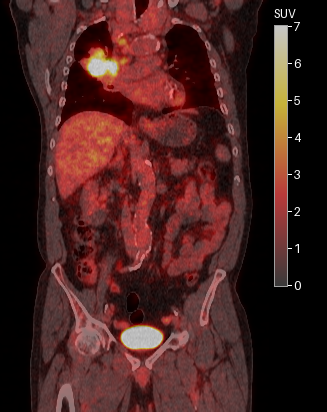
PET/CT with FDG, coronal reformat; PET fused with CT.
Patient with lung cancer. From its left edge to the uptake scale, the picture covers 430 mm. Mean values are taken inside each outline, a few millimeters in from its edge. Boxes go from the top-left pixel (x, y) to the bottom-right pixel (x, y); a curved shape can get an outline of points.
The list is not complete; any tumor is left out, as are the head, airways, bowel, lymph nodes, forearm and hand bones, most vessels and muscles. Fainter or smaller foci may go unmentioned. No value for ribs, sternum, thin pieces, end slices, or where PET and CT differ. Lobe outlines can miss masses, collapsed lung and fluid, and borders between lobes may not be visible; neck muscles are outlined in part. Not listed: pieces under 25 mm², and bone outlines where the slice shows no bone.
The plane lies in the middle of the trunk.
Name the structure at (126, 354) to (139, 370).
Right pubic bone.
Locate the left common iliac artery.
At (145, 249) to (148, 256).
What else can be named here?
Left upper lobe: (166, 24) to (215, 96); SUVmean 0.7, well below the liver
Right ilium and acetabulum: outline (56, 262) (60, 266) (60, 272) (65, 284) (83, 305) (86, 312) (95, 320) (100, 320) (111, 333) (114, 342) (108, 349) (103, 347) (91, 334) (79, 334) (75, 330) (76, 320) (70, 300) (52, 272) (52, 266); SUVmean 1.2
Liver: (54, 112) to (121, 198) and (123, 133) to (128, 143); SUVmean 2.7
Right gluteus medius: (41, 279) to (59, 344); SUVmean 0.5
Right iliac artery: outline (138, 249) (144, 249) (144, 256) (138, 267) (131, 269) (130, 271) (127, 269) (126, 271) (120, 272) (119, 270) (121, 268) (125, 268) (134, 261) and (104, 303) to (108, 312); SUVmean 1.8, below the liver
Right thyroid lobe: (129, 2) to (134, 20)
Urinary bladder: (121, 326) to (162, 349); peak above SUV 7, the top of the scale
Left ilium: outline (217, 268) (223, 270) (224, 274) (217, 283) (209, 303) (208, 319) (204, 325) (200, 325) (202, 305) (211, 287); SUVmean 1.3
Right upper lobe: (70, 22) to (111, 72); SUVmean 0.7, well below the liver
Spleen: (215, 144) to (230, 160)
Left gluteus medius: (220, 285) to (234, 325); SUVmean 0.5
Right iliopsoas: outline (107, 258) (109, 260) (109, 269) (106, 286) (101, 298) (101, 317) (100, 319) (95, 319) (87, 310) (87, 307) (68, 287) (66, 281) (69, 281) (73, 287) (80, 290) (82, 288) (95, 290) (101, 278) (103, 262) and (73, 361) to (83, 379); SUVmean 0.7
Left iliac artery: (171, 305) to (179, 315)
Stomach: (146, 114) to (196, 145); SUVmean 1.2, below the liver
Inferior vena cava: (121, 202) to (135, 252) and (118, 124) to (125, 139); SUVmean 1.6, below the liver
Right humerus: (49, 0) to (59, 3)
Left atrium: (126, 77) to (168, 104); SUVmean 2.2, below the liver
Right middle lobe: (68, 71) to (102, 89)
Right clavicle: (99, 0) to (107, 1)
Left acetabulum and pubic bone: outline (183, 330) (187, 331) (185, 344) (179, 345) (175, 349) (166, 347) (153, 361) (151, 368) (148, 368) (146, 360) (149, 356) (164, 344) (173, 331) (175, 333); SUVmean 1.1
Left lower lobe: (183, 90) to (219, 108) and (162, 109) to (173, 113); SUVmean 0.8, well below the liver
Myocardium: (168, 86) to (183, 106); SUVmean 2.6, similar to the liver
Right external iliac vein: (103, 311) to (110, 321)
Left clavicle: (168, 0) to (177, 6)
Aorta: (132, 154) to (155, 248) and (131, 37) to (156, 53); SUVmean 2.0, below the liver
Right femur: (74, 331) to (99, 355) and (56, 382) to (73, 411); SUVmean 0.8
Right adrenal gland: (109, 150) to (121, 169)
Right gluteus minimus: (57, 287) to (70, 342); SUVmean 0.7
Left ribs: (172, 19) to (181, 23) and (192, 26) to (199, 31) and (205, 41) to (209, 50) and (210, 60) to (214, 66) and (214, 73) to (218, 81) and (217, 88) to (221, 96) and (221, 105) to (225, 113) and (228, 124) to (232, 134) and (233, 146) to (236, 154) and (234, 176) to (238, 183)
Left external iliac or femoral vein: (172, 315) to (178, 325)
Right kidney: (80, 180) to (105, 226)
Left thyroid lobe: (138, 7) to (151, 25); SUVmean 2.1, below the liver
Pulmonary artery: (108, 56) to (159, 80); SUVmean 1.8, below the liver
Right lower lobe: (59, 84) to (131, 126); SUVmean 0.9, well below the liver
Right scapula: (45, 69) to (49, 91)
Right ribs: (95, 17) to (103, 23) and (77, 26) to (84, 33) and (70, 43) to (73, 50) and (66, 56) to (70, 63) and (64, 67) to (67, 76) and (62, 82) to (65, 89) and (59, 97) to (64, 106) and (56, 116) to (59, 124) and (51, 139) to (53, 147) and (48, 165) to (51, 175)
Left iliopsoas: outline (209, 275) (211, 275) (211, 284) (199, 307) (195, 326) (197, 336) (193, 338) (190, 330) (181, 325) (179, 318) (188, 294) (200, 287) and (193, 341) to (212, 368); SUVmean 0.7
Pancreas: (171, 157) to (194, 175); SUVmean 1.7, below the liver
Left gluteus minimus: (210, 288) to (223, 330); SUVmean 0.6
Portal and splenic vein: (169, 157) to (175, 162)
Increased uptake in the chest, right of the midline, next to the pulmonary artery and the right middle lobe covers (86, 49) to (125, 78) (peak above SUV 7, the top of the scale). A focus of increased uptake lies in the chest, right of the midline, at (118, 39) to (125, 44); peak SUV 4.2 in this picture.